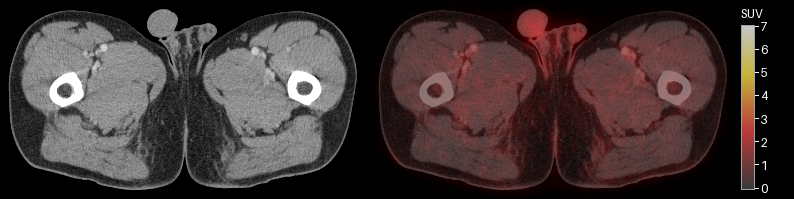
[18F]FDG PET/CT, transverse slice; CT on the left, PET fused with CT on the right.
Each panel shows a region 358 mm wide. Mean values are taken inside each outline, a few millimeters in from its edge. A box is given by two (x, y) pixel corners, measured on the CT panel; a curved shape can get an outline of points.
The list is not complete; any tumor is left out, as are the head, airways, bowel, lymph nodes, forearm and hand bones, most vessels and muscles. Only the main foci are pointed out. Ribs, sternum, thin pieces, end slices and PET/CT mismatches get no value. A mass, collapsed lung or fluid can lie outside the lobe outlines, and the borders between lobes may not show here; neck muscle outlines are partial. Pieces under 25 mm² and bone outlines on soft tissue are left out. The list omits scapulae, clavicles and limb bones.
Upper thighs.
Structures:
- Left gluteus maximus: (239, 115)-(318, 171); SUVmean 0.6
- Right gluteus maximus: (47, 120)-(141, 176); SUVmean 0.5